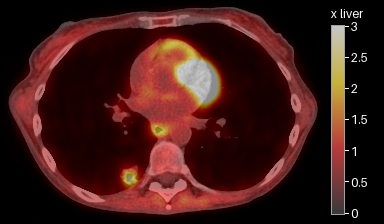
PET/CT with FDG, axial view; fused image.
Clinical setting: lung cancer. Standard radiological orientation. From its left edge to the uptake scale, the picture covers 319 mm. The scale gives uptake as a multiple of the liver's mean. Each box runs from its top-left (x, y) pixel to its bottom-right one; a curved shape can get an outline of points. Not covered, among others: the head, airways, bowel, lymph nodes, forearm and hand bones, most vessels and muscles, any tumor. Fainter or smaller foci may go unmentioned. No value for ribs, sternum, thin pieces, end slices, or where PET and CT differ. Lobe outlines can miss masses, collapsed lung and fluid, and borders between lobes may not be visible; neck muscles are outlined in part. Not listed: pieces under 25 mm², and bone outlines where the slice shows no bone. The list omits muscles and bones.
Chest.
The left lower lobe is at (185, 102) to (293, 190), mean uptake 0.3 times the liver's. Right lower lobe, (49, 114) to (156, 193), mean uptake 0.3 times the liver's. Right middle lobe, (72, 59) to (133, 124), mean uptake 0.3 times the liver's. Left upper lobe (165, 23) to (288, 115): mean uptake 0.3 times the liver's. Right upper lobe outline (156, 28) (164, 29) (135, 58) (126, 58) (112, 65) (79, 88) (71, 100) (73, 112) (91, 124) (48, 149) (42, 136) (40, 100) (52, 71) (72, 46) (103, 31): mean uptake 0.3 times the liver's. The myocardium is at (195, 73) to (203, 82), peak over 3 x liver, where the scale ends. Left atrium (140, 90) to (195, 123): mean uptake 0.9 times the liver's. The right atrium is at (128, 52) to (148, 89), mean uptake 0.8 times the liver's. The right ventricle is at (162, 39) to (197, 69), mean uptake 1.8 times the liver's. Aorta, (148, 66) to (178, 92) and (169, 123) to (191, 144), mean uptake 0.9 times the liver's.
There is a focus of increased uptake in the chest, right of the midline, next to the right lower lobe (peak uptake 2.9 times the liver's mean), at (122, 170) to (138, 187). There is a focus of increased uptake in the chest, near the midline, next to the right lower lobe (peak uptake 2.1 times the liver's mean), at (152, 132) to (164, 136).